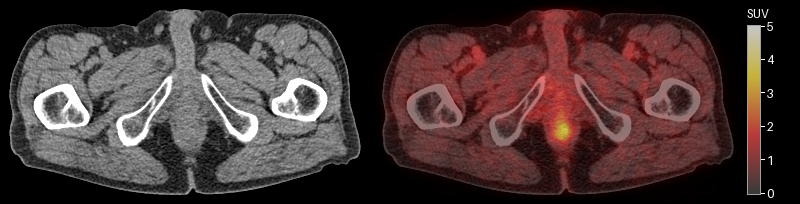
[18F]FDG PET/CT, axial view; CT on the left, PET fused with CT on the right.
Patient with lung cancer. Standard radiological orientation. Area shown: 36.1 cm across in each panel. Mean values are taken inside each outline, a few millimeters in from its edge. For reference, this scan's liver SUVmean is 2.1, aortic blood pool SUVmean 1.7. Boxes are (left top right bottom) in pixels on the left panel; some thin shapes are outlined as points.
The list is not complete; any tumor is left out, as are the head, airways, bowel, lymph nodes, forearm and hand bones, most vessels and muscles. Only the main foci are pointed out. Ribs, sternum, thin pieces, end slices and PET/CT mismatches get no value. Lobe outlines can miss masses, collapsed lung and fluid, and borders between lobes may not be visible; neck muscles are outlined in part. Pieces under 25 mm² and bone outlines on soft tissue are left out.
Pelvic level.
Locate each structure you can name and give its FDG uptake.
Left gluteus maximus (219 125 341 181): mean SUV 0.6. The right gluteus maximus is at (33 134 164 181), mean SUV 0.6. The left ischiopubic ramus and ischium are at outline 201,74 209,77 228,104 256,117 256,132 250,140 239,140 228,130 202,87, mean SUV 0.5. Right ischiopubic ramus and ischium outline 168,76 172,76 169,93 150,117 146,135 138,143 125,144 117,132 119,117 140,110: mean SUV 0.6. Left femur (272 78 327 122): mean SUV 0.4. Right femur, (33 83 88 129), mean SUV 0.4.